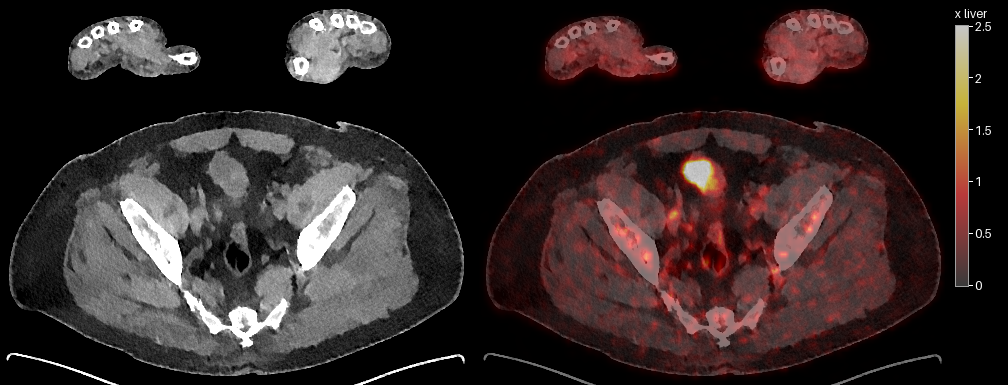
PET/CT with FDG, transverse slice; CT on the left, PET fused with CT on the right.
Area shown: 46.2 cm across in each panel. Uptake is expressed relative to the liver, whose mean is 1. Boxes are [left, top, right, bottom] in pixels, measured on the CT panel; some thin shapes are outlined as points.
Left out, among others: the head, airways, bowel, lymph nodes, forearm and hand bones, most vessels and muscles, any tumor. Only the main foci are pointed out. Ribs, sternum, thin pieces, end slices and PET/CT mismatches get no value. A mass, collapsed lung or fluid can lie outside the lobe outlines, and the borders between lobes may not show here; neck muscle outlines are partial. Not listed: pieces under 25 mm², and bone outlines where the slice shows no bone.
The slice passes through the pelvis.
Bladder, [214, 167, 247, 196], peak above the display maximum of 2.5 x liver. Left iliac artery at [281, 186, 291, 194]. Right iliac artery: [192, 204, 205, 217]. Left iliac vein at [273, 200, 286, 219]. Right iliac vein: [190, 215, 201, 231]. Left gluteus maximus outline 404,269 411,274 414,285 408,297 394,307 298,347 285,345 281,332 290,318 319,304 354,297: about 0.2 x liver. Right gluteus maximus, outline 70,275 100,286 108,294 145,311 194,321 208,337 208,350 173,347 96,316 76,299 68,283, about 0.2 x liver. Left gluteus medius [321, 189, 403, 291]: about 0.3 x liver. Right gluteus medius [72, 212, 168, 302]: about 0.2 x liver. Left gluteus minimus outline 366,189 377,192 378,197 357,233 335,253 333,243 349,222 359,195: about 0.2 x liver. Right gluteus minimus outline 105,201 114,204 127,230 151,260 152,268 142,265 110,233 99,214 99,206: about 0.2 x liver. Left iliopsoas muscle, [285, 163, 355, 223], about 0.2 x liver. Right iliopsoas muscle [119, 175, 186, 233]: about 0.3 x liver. Left iliac bone, [296, 186, 354, 270], about 0.4 x liver. Right pelvic bone, outline 127,198 140,204 177,241 183,278 181,288 197,300 192,310 184,292 159,270 133,234 119,203, about 0.6 x liver. Sacrum, outline 282,298 288,307 284,309 278,327 264,325 249,337 251,345 244,347 242,338 229,328 212,333 198,310 200,301 204,310 217,317 221,324 231,326 229,314 240,306 255,311 261,323, about 0.5 x liver.
On PET there is increased uptake at [207, 161, 233, 187], in or next to the bladder (peak above the display maximum of 2.5 x liver).